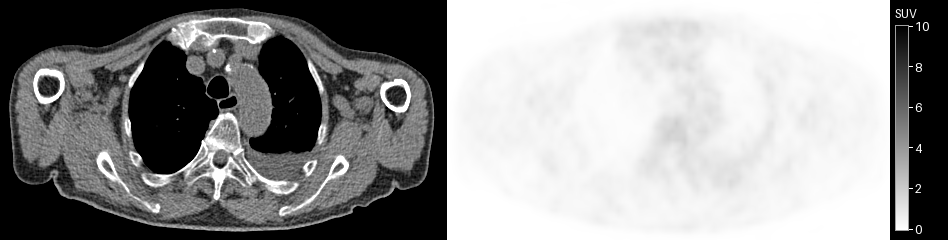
PET/CT with FDG, transverse slice; left: CT; right: PET, darker meaning more uptake.
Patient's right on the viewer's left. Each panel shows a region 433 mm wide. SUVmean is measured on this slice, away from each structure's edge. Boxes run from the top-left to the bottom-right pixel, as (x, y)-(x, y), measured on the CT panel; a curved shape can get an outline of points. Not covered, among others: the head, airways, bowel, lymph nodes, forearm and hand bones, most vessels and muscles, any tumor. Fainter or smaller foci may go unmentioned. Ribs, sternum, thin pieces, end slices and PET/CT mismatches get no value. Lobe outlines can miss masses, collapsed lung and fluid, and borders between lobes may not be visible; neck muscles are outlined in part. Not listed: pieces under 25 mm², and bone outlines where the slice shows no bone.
The slice passes through the chest.
Left lower lobe (250, 142)-(301, 177): SUVmean 1.0. Left upper lobe (250, 39)-(320, 161): SUVmean 0.3. Right upper lobe (129, 42)-(217, 172): SUVmean 0.2. Aorta, (232, 68)-(271, 135), SUVmean 0.9. Left deep back muscles (222, 179)-(251, 200): SUVmean 0.5. Right deep back muscles, (184, 178)-(212, 200), SUVmean 0.4. Left humerus (380, 79)-(410, 112): SUVmean 0.3. Right humerus, (33, 68)-(64, 103), SUVmean 0.3. Left scapula, outline (340, 154) (347, 160) (345, 171) (328, 180) (311, 203) (306, 203) (299, 210) (281, 214) (282, 207) (296, 207) (317, 191), SUVmean 0.7. The right scapula is at outline (103, 150) (109, 155) (124, 184) (131, 184) (133, 192) (143, 196) (149, 204) (158, 204) (155, 213) (133, 201) (120, 183) (101, 171) (97, 157), SUVmean 0.6. Sternum at (192, 18)-(253, 43). The vertebrae (parts of two levels) are at (206, 113)-(240, 152) and outline (210, 151) (214, 151) (212, 164) (216, 168) (225, 167) (231, 158) (251, 184) (244, 186) (228, 175) (214, 178) (202, 175) (187, 183) (187, 175) (206, 160) and (213, 178)-(223, 198), SUVmean 1.4. Right ribs at (129, 66)-(142, 86) and (125, 119)-(131, 134) and (189, 142)-(206, 167) and (130, 151)-(141, 165) and (143, 174)-(170, 186). The left ribs are at (309, 65)-(322, 91) and (317, 125)-(324, 142) and outline (241, 149) (246, 161) (258, 174) (275, 182) (294, 183) (295, 187) (288, 193) (280, 193) (268, 188) (258, 177) (251, 181) (235, 154) and (303, 160)-(315, 174).